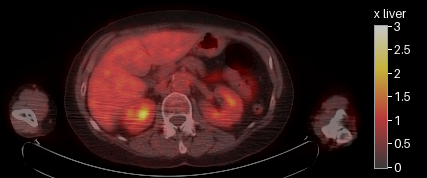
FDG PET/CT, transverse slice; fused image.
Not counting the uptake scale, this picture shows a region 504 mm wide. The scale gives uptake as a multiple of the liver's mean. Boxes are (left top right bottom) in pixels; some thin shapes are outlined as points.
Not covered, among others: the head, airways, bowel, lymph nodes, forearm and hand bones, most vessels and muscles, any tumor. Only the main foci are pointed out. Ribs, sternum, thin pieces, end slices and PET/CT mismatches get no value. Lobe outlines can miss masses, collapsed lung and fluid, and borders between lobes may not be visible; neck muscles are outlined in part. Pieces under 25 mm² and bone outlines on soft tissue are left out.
Abdominal level.
Left kidney (200 86 242 125): mean uptake 1.0 times the liver's. Right kidney, (122 99 154 131), mean uptake 1.4 times the liver's. Liver, (87 31 204 130), mean uptake on this slice 1.0 times the whole liver's mean. Pancreas (180 57 203 74) and (159 63 174 75): mean uptake 0.5 times the liver's. The stomach is at (193 34 225 56), mean uptake 0.5 times the liver's. The aorta is at (171 73 189 90), mean uptake 0.7 times the liver's. Inferior vena cava at (155 81 165 89). Left deep back muscles, (188 129 230 154), mean uptake 0.3 times the liver's. Right deep back muscles, (133 135 176 156), mean uptake 0.3 times the liver's. Left psoas: (195 106 198 116). The right psoas is at (156 110 160 123). The left humerus is at (323 110 344 137), mean uptake 0.1 times the liver's. Right humerus, (13 109 36 126), mean uptake 0.1 times the liver's. Vertebrae (parts of two levels), (162 93 195 138) and (183 127 188 133) and (169 128 174 135) and (179 143 186 152), mean uptake 0.6 times the liver's. Right ribs at (81 83 85 95) and (90 120 98 130) and (118 136 125 140). The left ribs are at (269 57 271 67) and (270 96 274 106).
Increased uptake in or close to the right kidney lies at (140 111 146 117); peak uptake 2.6 times the liver's mean.